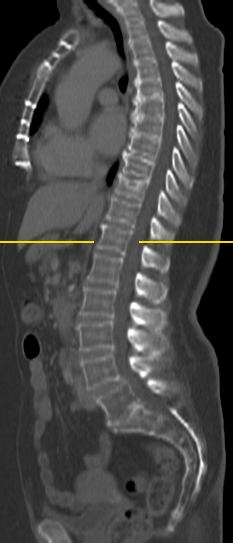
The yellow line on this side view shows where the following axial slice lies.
The slice is at T12.
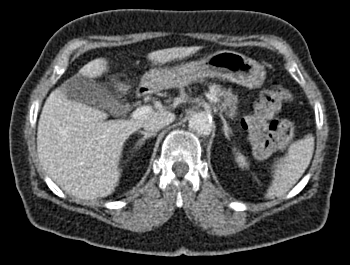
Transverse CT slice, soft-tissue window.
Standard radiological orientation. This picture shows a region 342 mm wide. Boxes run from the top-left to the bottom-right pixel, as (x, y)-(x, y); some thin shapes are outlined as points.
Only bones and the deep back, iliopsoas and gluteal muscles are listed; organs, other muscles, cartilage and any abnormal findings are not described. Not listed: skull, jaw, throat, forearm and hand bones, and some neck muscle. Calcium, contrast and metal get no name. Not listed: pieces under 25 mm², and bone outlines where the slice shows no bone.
[{"structure": "part of T11", "location": "(176, 193)-(181, 206)"}, {"structure": "T12 vertebra", "location": "(159, 130)-(200, 189)"}, {"structure": "left 8th rib", "location": "(290, 64)-(304, 84)"}, {"structure": "left 9th rib", "location": "(315, 104)-(321, 128)"}, {"structure": "left 10th rib", "location": "(285, 174)-(309, 199)"}, {"structure": "left 11th rib", "location": "(229, 203)-(245, 209)"}, {"structure": "left 12th rib", "location": "(200, 164)-(206, 176)"}, {"structure": "right 8th rib", "location": "(52, 66)-(63, 79)"}, {"structure": "right 9th rib", "location": "(30, 101)-(38, 127)"}, {"structure": "right 10th rib", "location": "(47, 178)-(64, 197)"}, {"structure": "right 11th rib", "location": "(107, 201)-(126, 208)"}, {"structure": "right 12th rib", "location": "(154, 164)-(159, 173)"}, {"structure": "left deep back muscles", "location": "(185, 187)-(240, 231)"}, {"structure": "right deep back muscles", "location": "(115, 187)-(172, 228)"}]